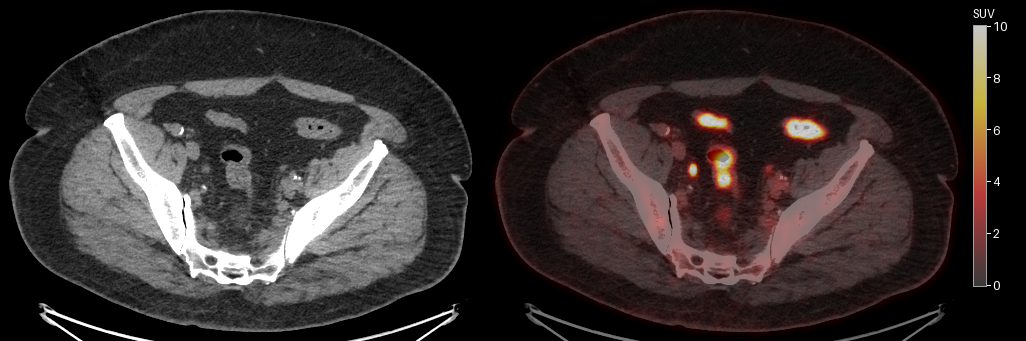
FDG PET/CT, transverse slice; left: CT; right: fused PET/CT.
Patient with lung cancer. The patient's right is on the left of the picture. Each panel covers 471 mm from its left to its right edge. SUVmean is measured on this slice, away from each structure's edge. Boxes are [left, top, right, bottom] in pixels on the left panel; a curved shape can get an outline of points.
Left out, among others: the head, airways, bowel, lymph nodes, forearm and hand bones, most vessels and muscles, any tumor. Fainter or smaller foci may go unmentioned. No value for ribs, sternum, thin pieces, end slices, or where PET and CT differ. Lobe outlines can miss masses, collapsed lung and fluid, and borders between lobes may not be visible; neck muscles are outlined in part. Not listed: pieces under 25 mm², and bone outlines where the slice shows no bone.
Pelvis.
On this slice:
Left iliac artery: [291, 173, 301, 186]
Right iliac artery: [170, 124, 182, 136]
Left iliac vein: [282, 179, 299, 196]; mean SUV 1.8
Right iliac vein: [185, 142, 199, 159]
Left gluteus maximus: [273, 248, 412, 300]; mean SUV 0.5
Right gluteus maximus: [66, 214, 188, 292]; mean SUV 0.5
Left gluteus medius: [323, 170, 422, 250]; mean SUV 0.6
Right gluteus medius: [63, 140, 155, 232]; mean SUV 0.5
Left gluteus minimus: outline 385,157 398,165 397,173 365,208 351,218 339,221 339,216 367,188; mean SUV 0.6
Right gluteus minimus: outline 101,132 108,134 121,161 143,192 144,201 130,194 102,154 97,143; mean SUV 0.5
Left iliopsoas muscle: [305, 137, 373, 196]; mean SUV 0.6
Right iliopsoas muscle: [129, 122, 184, 180]; mean SUV 0.6
Left iliac bone: outline 377,141 384,144 387,153 360,196 290,262 285,246 296,213 311,200 344,182 371,153; mean SUV 1.1
Right iliac bone: outline 114,114 122,115 124,128 144,161 173,184 181,197 184,235 178,251 166,239 146,193 127,170 113,134 104,125; mean SUV 1.1
Sacrum: outline 186,200 194,225 194,238 206,249 248,256 249,264 258,268 282,246 283,263 274,279 253,278 240,284 222,283 201,272 193,276 182,253 187,233; mean SUV 1.2
There is also increased uptake at [299, 119, 338, 139], [226, 149, 247, 187], [211, 113, 241, 128] and [202, 163, 211, 176] (brightest of these: peak above the display maximum of SUV 10), outside the named organs.